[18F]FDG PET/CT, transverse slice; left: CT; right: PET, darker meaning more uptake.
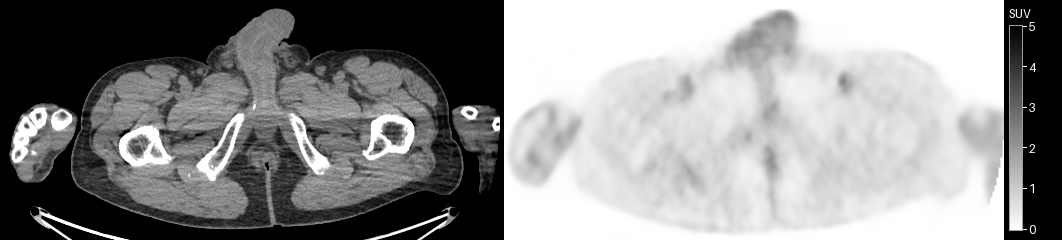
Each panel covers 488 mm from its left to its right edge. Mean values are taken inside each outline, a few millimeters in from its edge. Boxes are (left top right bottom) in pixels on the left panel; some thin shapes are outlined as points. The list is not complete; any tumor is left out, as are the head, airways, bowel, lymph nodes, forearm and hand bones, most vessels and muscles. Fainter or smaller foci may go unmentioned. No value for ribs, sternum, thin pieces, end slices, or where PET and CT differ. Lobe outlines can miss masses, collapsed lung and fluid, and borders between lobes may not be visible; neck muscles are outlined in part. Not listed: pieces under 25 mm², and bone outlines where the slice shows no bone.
The slice passes through the pelvis.
[{"structure": "left gluteus maximus", "location": "(294 156 429 209)", "uptake": "mean SUV 0.7"}, {"structure": "right gluteus maximus", "location": "(116 172 244 215)", "uptake": "mean SUV 0.7"}, {"structure": "left ischiopubic ramus and ischium", "location": "outline 289,113 301,120 308,141 327,159 329,166 321,174 314,172 302,155 288,119", "uptake": "mean SUV 0.8"}, {"structure": "right ischiopubic ramus and ischium", "location": "outline 239,113 243,114 243,120 232,149 224,166 211,180 198,170 197,164 219,143 228,124", "uptake": "mean SUV 0.9"}, {"structure": "left femur", "location": "(364 114 414 159)", "uptake": "mean SUV 0.6"}, {"structure": "right femur", "location": "(119 125 172 166)", "uptake": "mean SUV 0.6"}]